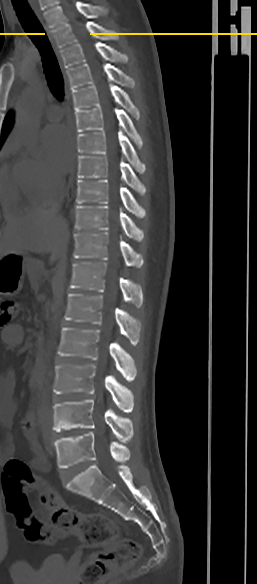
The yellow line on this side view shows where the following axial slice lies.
The line runs through the body of T2.
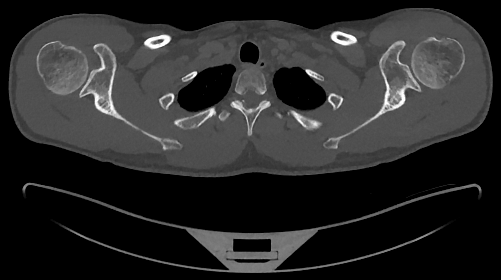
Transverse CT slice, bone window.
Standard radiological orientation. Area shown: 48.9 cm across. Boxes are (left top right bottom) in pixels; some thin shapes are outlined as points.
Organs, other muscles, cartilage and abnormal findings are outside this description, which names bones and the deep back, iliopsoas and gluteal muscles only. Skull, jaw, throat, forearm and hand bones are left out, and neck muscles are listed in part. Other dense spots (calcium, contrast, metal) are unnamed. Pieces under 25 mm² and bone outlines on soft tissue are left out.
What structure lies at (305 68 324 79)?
Left rib 1.
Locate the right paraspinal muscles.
At (216 113 246 142).
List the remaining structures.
Left humerus: (410 35 465 89)
Right clavicle: (146 32 176 48)
Left scapula: outline 398,39 406,41 399,61 411,67 423,91 409,92 402,106 386,112 329,149 326,147 329,139 350,133 383,107 386,79 381,58
Right rib 2: (157 93 173 109)
Left paraspinal muscles: (256 114 283 141)
Right humerus: (36 41 88 95)
Left rib 2: (328 93 343 109)
T2: (234 70 267 95) and outline 232,104 248,111 256,110 261,105 270,104 260,111 254,121 250,137 248,137 248,125 245,116 232,107
Left rib 3: (286 109 324 130)
Right rib 1: (182 70 196 81)
Left clavicle: (326 30 356 44)
Right rib 3: (171 106 217 129)
Part of T3: (218 110 231 121) and (271 110 282 120) and (232 101 242 106) and (260 101 268 106)
Right scapula: outline 96,42 104,42 115,58 111,103 118,114 146,133 178,142 179,149 166,149 118,118 103,114 90,97 77,98 89,70 102,66 102,59 92,49